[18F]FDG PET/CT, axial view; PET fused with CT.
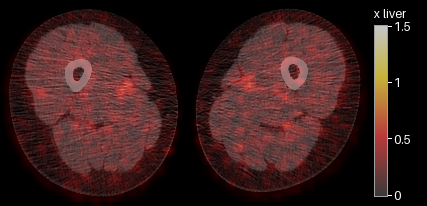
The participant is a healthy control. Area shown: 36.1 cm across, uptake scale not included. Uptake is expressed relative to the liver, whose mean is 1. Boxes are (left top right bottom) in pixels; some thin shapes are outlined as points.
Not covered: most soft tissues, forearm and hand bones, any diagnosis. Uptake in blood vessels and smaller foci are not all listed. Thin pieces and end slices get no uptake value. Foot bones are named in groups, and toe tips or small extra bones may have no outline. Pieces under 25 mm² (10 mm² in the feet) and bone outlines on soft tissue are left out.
Thighs.
Left femur, (280 56 307 89), mean uptake 0.2 times the liver's. Right femur (64 58 91 91): mean uptake 0.2 times the liver's.